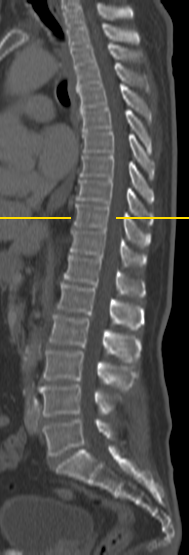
Sagittal CT along the spine; the yellow line, broken over the vertebra, marks the level of the next picture.
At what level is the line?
The line crosses the T10 vertebral body.
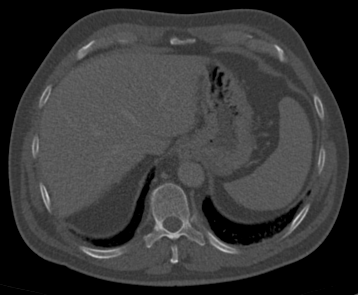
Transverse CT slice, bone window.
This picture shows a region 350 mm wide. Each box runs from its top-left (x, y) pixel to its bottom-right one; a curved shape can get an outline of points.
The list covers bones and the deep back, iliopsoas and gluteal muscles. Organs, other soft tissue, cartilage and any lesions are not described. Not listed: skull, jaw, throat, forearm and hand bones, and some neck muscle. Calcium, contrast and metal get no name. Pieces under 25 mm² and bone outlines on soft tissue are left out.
On this slice:
- Part of T9: (171, 244) to (177, 263)
- T10: (144, 184) to (203, 247)
- Left rib 7: (314, 96) to (324, 120)
- Left rib 8: (318, 148) to (324, 173)
- Left rib 9: (283, 205) to (308, 237)
- Left rib 10: (205, 231) to (237, 252) and (191, 215) to (199, 226)
- Right rib 7: (38, 87) to (50, 107)
- Right rib 8: (32, 136) to (37, 158)
- Right rib 9: (40, 184) to (50, 212)
- Right rib 10: (81, 247) to (126, 258)
- Left paraspinal muscles: (180, 241) to (227, 266)
- Right paraspinal muscles: (123, 242) to (170, 266)